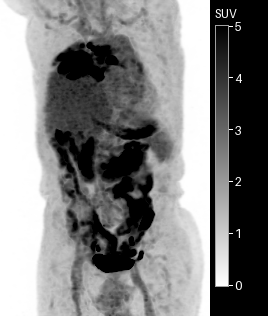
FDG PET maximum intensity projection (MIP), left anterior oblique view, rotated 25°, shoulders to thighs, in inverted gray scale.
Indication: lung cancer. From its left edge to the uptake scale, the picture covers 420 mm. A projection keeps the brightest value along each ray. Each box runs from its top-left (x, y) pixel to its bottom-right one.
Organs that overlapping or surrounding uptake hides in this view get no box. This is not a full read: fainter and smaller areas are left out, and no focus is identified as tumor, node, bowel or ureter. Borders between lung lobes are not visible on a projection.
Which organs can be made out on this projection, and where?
[{"structure": "right kidney", "location": "(66, 128) to (102, 181)", "uptake": "peak above SUV 5, the top of the scale"}, {"structure": "left kidney", "location": "(119, 139) to (148, 178)", "uptake": "peak above SUV 5, the top of the scale"}, {"structure": "urinary bladder", "location": "(91, 250) to (137, 274)", "uptake": "peak above SUV 5, the top of the scale"}]
An area of increased uptake lies in the chest, right of the midline, covering (55, 43) to (105, 81); peak above SUV 5, the top of the scale. There is a focus of increased uptake in the chest, near the midline (peak above SUV 5, the top of the scale), at (94, 44) to (119, 65). Focal uptake in the lower chest or upper abdomen, right of the midline, at (55, 128) to (70, 145): peak above SUV 5, the top of the scale.
Further areas of uptake project over the abdomen or pelvis at (111, 176) to (155, 230), (100, 148) to (128, 178), (93, 212) to (117, 253), (121, 242) to (136, 257), (69, 138) to (77, 152) and (136, 250) to (144, 260); highest among them: peak above SUV 5, the top of the scale.